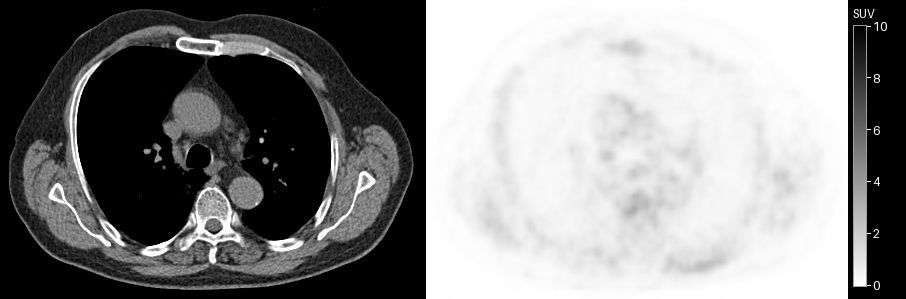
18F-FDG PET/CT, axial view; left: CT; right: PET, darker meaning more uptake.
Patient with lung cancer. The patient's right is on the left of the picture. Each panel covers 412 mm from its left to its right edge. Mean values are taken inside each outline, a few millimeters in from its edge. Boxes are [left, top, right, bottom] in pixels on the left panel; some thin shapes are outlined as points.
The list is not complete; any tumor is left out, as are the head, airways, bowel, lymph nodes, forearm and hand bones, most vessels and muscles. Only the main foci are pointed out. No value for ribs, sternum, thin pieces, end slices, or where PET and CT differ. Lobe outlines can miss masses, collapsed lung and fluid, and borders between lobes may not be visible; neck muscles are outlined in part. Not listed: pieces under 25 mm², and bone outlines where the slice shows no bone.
Thoracic level.
Outlined structures:
Left lower lobe: [243, 214, 283, 239]
Left upper lobe: [209, 55, 329, 236]; SUVmean about 0.5
Right upper lobe: [78, 48, 205, 244]; SUVmean about 0.4
Aorta: [173, 92, 220, 133] and [229, 175, 263, 208]; SUVmean about 1.3
Left deep back muscles: [220, 243, 257, 264]; SUVmean about 1.1
Right deep back muscles: [170, 243, 206, 264]; SUVmean about 1.2
Left scapula: outline 362,171 367,172 374,182 357,194 350,212 319,238 321,231 334,225 349,210; SUVmean about 1.3
Right scapula: outline 56,183 62,187 66,201 74,209 81,223 92,233 104,237 109,242 108,245 86,231 66,204 49,197 49,192
Sternum: [176, 36, 222, 54]
Vertebrae (parts of two levels): [180, 188, 248, 250] and [209, 248, 215, 262]; SUVmean about 2.1
Right ribs: outline 98,63 83,86 75,115 78,161 90,202 73,157 70,111 78,83 and [187, 218, 193, 227] and [101, 220, 125, 245] and [143, 239, 171, 254]
Left ribs: [266, 51, 302, 74] and [332, 135, 337, 181] and [315, 198, 329, 227] and [269, 239, 300, 250]